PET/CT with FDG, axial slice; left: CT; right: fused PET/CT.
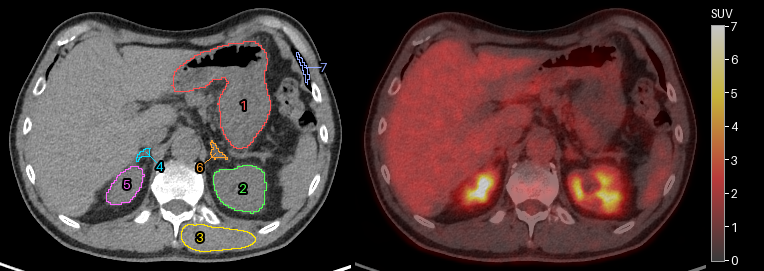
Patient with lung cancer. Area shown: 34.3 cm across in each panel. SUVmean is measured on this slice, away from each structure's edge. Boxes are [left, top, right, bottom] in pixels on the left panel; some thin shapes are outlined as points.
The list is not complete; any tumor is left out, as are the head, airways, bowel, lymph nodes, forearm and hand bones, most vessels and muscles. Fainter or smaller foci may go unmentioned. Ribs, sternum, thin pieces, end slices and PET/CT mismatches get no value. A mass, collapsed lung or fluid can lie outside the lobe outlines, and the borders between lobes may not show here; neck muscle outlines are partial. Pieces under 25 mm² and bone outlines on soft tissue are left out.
The slice passes through the abdomen.
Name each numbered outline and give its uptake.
1: stomach, SUVmean 1.1, below the liver
2: left kidney, SUVmean 3.4, above the liver
3: left deep back muscles, SUVmean 0.6
4: right adrenal gland
5: right kidney, SUVmean 6.0, well above the liver
6: left adrenal gland
7: left lower lobe
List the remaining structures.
Liver: [29, 35, 199, 216]; SUVmean 1.9
Pancreas: [185, 91, 213, 111]
Spleen: [279, 134, 316, 208]; SUVmean 1.1, below the liver
Aorta: [171, 135, 199, 159]; SUVmean 1.5, below the liver
Inferior vena cava: [140, 126, 167, 147]; SUVmean 1.4, below the liver
Portal and splenic vein: [128, 103, 139, 113] and [256, 152, 270, 159]
Right deep back muscles: [94, 223, 170, 248]; SUVmean 0.6
Vertebra: [152, 174, 202, 205] and [161, 210, 192, 234]; SUVmean 1.5
Right ribs: [33, 77, 44, 95] and [24, 118, 30, 133] and [27, 166, 33, 183] and [134, 211, 148, 222] and [60, 216, 78, 227]
Left ribs: [313, 85, 320, 101] and [320, 127, 327, 141] and [309, 176, 319, 193] and [201, 208, 219, 223] and [259, 222, 278, 233]
Increased uptake in or close to the left kidney lies at [219, 179, 228, 198] and [241, 174, 264, 208]; highest among them: peak SUV 6.1 in this picture. On PET there is increased uptake at [112, 175, 137, 200], in or next to the right kidney (peak above SUV 7, the top of the scale).